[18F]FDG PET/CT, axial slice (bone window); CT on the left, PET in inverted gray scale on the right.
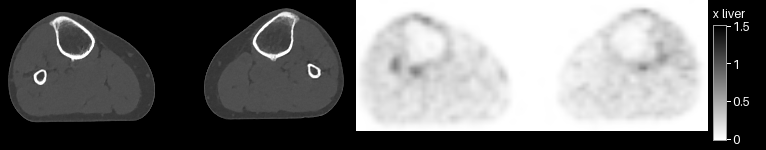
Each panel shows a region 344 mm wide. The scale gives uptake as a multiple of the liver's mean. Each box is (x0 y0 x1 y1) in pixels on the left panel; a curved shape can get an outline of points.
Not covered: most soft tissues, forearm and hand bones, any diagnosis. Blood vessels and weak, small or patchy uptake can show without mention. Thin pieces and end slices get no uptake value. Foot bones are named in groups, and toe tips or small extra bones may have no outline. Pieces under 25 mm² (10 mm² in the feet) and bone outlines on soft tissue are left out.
The slice passes through the lower legs.
[{"structure": "left fibula", "location": "(307 62 321 78)"}, {"structure": "right fibula", "location": "(34 68 47 84)"}, {"structure": "left tibia", "location": "(252 10 298 60)", "uptake": "about 0.1 x liver"}, {"structure": "right tibia", "location": "(51 15 94 60)", "uptake": "about 0.1 x liver"}]